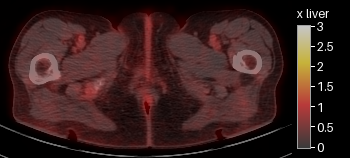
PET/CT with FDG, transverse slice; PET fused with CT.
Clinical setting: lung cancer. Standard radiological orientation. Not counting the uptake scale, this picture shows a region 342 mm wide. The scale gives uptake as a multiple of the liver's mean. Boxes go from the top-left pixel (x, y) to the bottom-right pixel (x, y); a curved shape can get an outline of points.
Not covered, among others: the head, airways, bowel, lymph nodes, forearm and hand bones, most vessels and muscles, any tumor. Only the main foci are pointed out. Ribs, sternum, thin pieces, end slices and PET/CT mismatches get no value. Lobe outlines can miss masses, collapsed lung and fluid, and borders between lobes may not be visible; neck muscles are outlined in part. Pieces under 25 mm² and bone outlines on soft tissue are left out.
Upper thighs.
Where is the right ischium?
At (95, 80) to (101, 87).
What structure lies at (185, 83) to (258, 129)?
Left gluteus maximus, about 0.3 x liver.
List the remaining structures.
Right femur: (29, 53) to (60, 83); about 0.4 x liver
Left femur: (233, 49) to (261, 73); about 0.3 x liver
Right gluteus maximus: (30, 90) to (111, 129); about 0.3 x liver